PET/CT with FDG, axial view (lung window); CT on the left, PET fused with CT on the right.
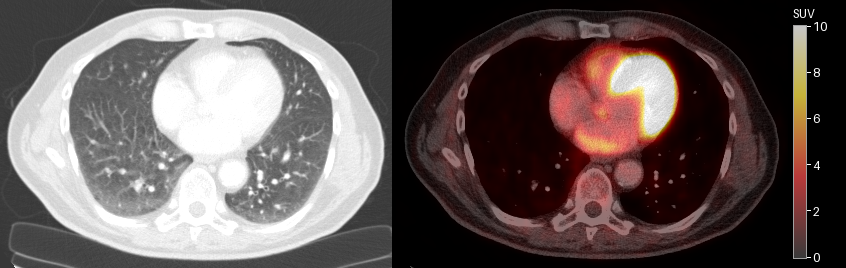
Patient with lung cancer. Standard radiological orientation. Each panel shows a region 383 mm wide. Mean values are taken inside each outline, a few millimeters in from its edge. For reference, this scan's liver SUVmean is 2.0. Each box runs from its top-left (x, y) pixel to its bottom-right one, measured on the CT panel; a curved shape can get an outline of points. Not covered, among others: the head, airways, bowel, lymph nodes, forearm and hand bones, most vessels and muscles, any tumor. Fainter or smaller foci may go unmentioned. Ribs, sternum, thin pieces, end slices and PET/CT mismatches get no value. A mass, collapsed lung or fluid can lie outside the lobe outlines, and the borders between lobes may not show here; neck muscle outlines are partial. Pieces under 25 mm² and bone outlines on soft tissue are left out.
Thoracic level.
Lower lobe of the left lung (225, 116) to (332, 224): mean SUV 0.6, well below the liver. The lower lobe of the right lung is at (70, 91) to (192, 216), mean SUV 0.7, well below the liver. The middle lobe of the right lung is at (73, 39) to (196, 118), mean SUV 0.4, well below the liver. The upper lobe of the left lung is at outline (261, 37) (280, 42) (313, 66) (329, 94) (332, 116) (302, 118) (275, 133) (265, 133) (281, 113) (284, 80) (279, 69) (260, 48) (227, 42), mean SUV 0.5, well below the liver. The heart muscle is at outline (251, 56) (270, 60) (283, 80) (280, 113) (270, 127) (255, 138) (248, 138) (245, 133) (264, 118) (273, 101) (273, 82) (261, 65) (245, 68) (229, 95) (208, 101) (228, 69) (244, 57), above the display maximum of SUV 10. Left atrium, (181, 116) to (243, 153), mean SUV 3.8, above the liver. The right atrium is at (150, 74) to (196, 130), mean SUV 2.4, above the liver. The left ventricle is at (208, 65) to (272, 133), above the display maximum of SUV 10. Right ventricle, (179, 49) to (243, 99), mean SUV 4.5, well above the liver. Aorta, (219, 160) to (246, 185), mean SUV 1.6, below the liver. The left paraspinal muscles are at (201, 228) to (246, 247), mean SUV 0.9. Right paraspinal muscles, (145, 225) to (189, 244), mean SUV 0.8. Right scapula: (46, 148) to (63, 166). Sternum: (183, 22) to (212, 37). Vertebrae (parts of two levels) (159, 169) to (232, 235) and (190, 228) to (200, 238): mean SUV 1.7. The right ribs are at (73, 56) to (92, 72) and (62, 83) to (70, 99) and (60, 111) to (69, 133) and (68, 145) to (78, 175) and (170, 199) to (177, 209) and (97, 208) to (146, 225) and (156, 213) to (166, 223). Left ribs: (301, 53) to (321, 68) and (328, 82) to (337, 98) and (333, 114) to (340, 135) and (324, 149) to (333, 178) and (216, 201) to (224, 213) and outline (305, 206) (309, 206) (306, 212) (287, 229) (276, 230) (275, 232) (259, 232) (256, 230) (264, 230) (268, 226) (278, 225) (303, 210) and (228, 219) to (237, 227).